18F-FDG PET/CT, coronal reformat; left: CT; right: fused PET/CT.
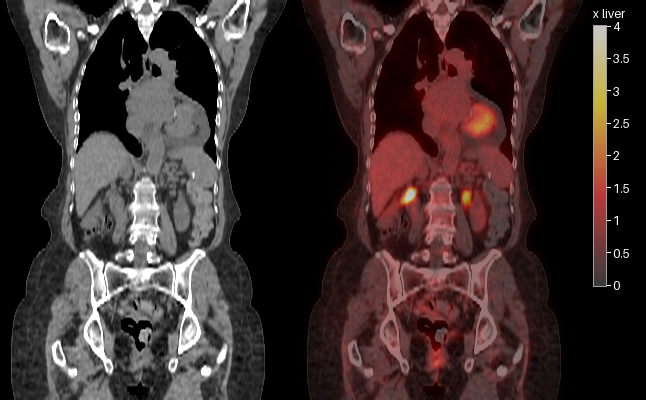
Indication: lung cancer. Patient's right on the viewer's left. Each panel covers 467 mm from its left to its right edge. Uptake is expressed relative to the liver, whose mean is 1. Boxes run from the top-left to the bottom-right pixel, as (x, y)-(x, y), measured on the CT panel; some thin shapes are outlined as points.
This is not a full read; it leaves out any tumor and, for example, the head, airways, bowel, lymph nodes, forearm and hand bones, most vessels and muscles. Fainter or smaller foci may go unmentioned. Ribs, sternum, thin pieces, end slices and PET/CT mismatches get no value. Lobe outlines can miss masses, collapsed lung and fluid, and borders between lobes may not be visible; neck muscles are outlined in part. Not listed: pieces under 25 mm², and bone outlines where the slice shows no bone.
The plane lies in the middle of the trunk.
Anatomy and uptake:
Left adrenal: (162, 166)-(170, 180)
Left kidney: (174, 191)-(189, 230); about 0.9 x liver
Right kidney: (81, 200)-(101, 227)
Liver: (75, 134)-(129, 215); mean uptake on this slice 1.0 times the whole liver's mean
Lower lobe of the left lung: (205, 103)-(215, 161)
Lower lobe of the right lung: (78, 94)-(140, 155); about 0.3 x liver
Middle lobe of the right lung: (78, 81)-(120, 99); about 0.2 x liver
Upper lobe of the left lung: (149, 12)-(217, 105); about 0.3 x liver
Upper lobe of the right lung: (81, 12)-(146, 86); about 0.3 x liver
Spleen: (171, 147)-(215, 186); about 0.8 x liver
Heart muscle: (166, 103)-(199, 136); up to 2.3 x liver
Left atrium: (129, 84)-(173, 121); about 0.9 x liver
Right atrium: (129, 119)-(139, 130)
Left ventricle: (170, 112)-(189, 127)
Aorta: (147, 137)-(164, 171) and (151, 50)-(167, 61); about 0.8 x liver
IVC: (119, 162)-(131, 180)
Pulmonary artery: (162, 62)-(173, 74) and (121, 81)-(133, 86); about 0.8 x liver
Left gluteus maximus: (215, 306)-(230, 340); about 0.4 x liver
Right gluteus maximus: (49, 297)-(70, 340); about 0.4 x liver
Left gluteus medius: (193, 259)-(219, 315); about 0.3 x liver
Right gluteus medius: (65, 256)-(88, 308); about 0.4 x liver
Left psoas muscle: (160, 209)-(175, 252); about 0.4 x liver
Left iliacus muscle: (179, 256)-(185, 261)
Right psoas muscle: (113, 209)-(127, 240); about 0.5 x liver
Left iliac bone and acetabulum: (173, 250)-(205, 352); about 0.5 x liver
Left ischiopubic ramus and ischium: (168, 359)-(177, 371)
Right iliac bone, acetabulum and ischium: outline (83, 250) (89, 250) (99, 262) (102, 262) (101, 274) (103, 275) (104, 293) (107, 299) (96, 306) (96, 311) (101, 325) (103, 352) (105, 358) (110, 359) (112, 362) (110, 374) (105, 371) (104, 362) (91, 349) (83, 333) (86, 322) (91, 318) (93, 311) (93, 306) (91, 305) (91, 272) (89, 266) (81, 258) (80, 253); about 0.6 x liver
Sacrum: (104, 262)-(174, 299); about 0.6 x liver
Left clavicle: (196, 16)-(205, 24)
Right clavicle: (89, 25)-(97, 33)
Left femur: (217, 350)-(224, 361) and (202, 366)-(210, 374)
Right femur: (52, 341)-(65, 368) and (68, 369)-(76, 377)
Left humerus: (222, 0)-(249, 40); about 0.1 x liver
Right humerus: (45, 12)-(69, 52); about 0.3 x liver
Left scapula: (210, 22)-(213, 27) and (227, 37)-(229, 40)
Right scapula: (62, 50)-(67, 52)
Vertebrae (parts of 9 levels): (138, 0)-(145, 2) and (149, 0)-(152, 2) and (124, 0)-(141, 8) and (151, 0)-(167, 11) and (138, 16)-(153, 30) and (141, 28)-(150, 40) and (136, 178)-(153, 186) and (132, 191)-(157, 208) and (131, 209)-(159, 230) and (130, 231)-(156, 243) and (116, 250)-(132, 258) and (147, 253)-(159, 261); about 0.8 x liver
Right ribs: (114, 6)-(123, 15) and (132, 16)-(135, 18) and (91, 44)-(95, 52) and (81, 66)-(85, 74) and (76, 84)-(80, 93) and (73, 100)-(77, 108) and (75, 112)-(79, 121) and (75, 125)-(78, 133) and (74, 137)-(77, 149) and (70, 159)-(73, 168) and (71, 184)-(73, 193) and (70, 203)-(71, 211)
Left ribs: (156, 12)-(161, 18) and (195, 22)-(202, 36) and (209, 50)-(214, 58) and (215, 66)-(219, 74) and (218, 81)-(221, 90) and (217, 97)-(221, 108) and (216, 116)-(219, 127) and (214, 134)-(217, 146) and (217, 156)-(219, 168) and (214, 184)-(217, 193) and (214, 206)-(216, 211)
Increased uptake in or close to the left kidney lies at (166, 191)-(174, 205); up to 3.5 x liver.
There is increased uptake at (105, 187)-(120, 202) (peak above the display maximum of 4 x liver).